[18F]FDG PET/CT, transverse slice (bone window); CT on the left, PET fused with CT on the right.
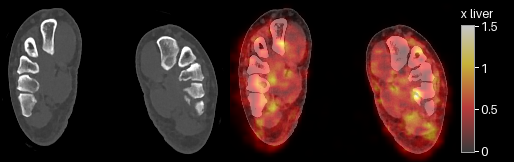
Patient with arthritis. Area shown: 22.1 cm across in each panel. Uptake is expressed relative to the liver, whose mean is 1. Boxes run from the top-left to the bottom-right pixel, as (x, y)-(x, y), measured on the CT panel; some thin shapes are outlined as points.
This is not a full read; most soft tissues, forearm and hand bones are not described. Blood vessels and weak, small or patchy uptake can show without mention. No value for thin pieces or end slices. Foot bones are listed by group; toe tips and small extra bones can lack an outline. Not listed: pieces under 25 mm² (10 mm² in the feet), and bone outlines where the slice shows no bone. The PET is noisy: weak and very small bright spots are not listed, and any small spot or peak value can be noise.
The slice passes through the ankles or feet.
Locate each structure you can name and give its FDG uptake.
Structures:
- Left metatarsals: (157, 35)-(205, 117); about 0.4 x liver
- Right metatarsals: (17, 18)-(56, 115); about 0.5 x liver